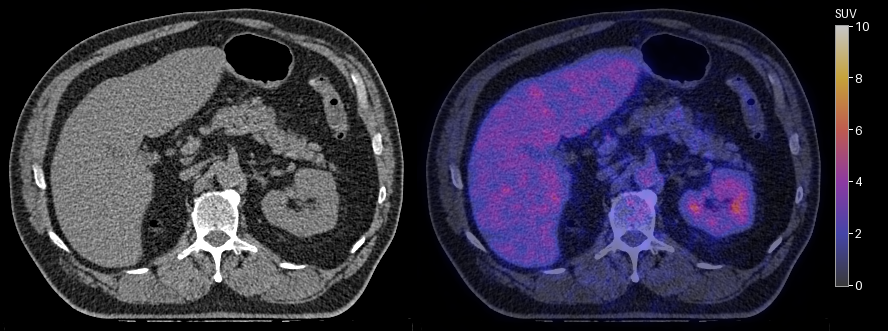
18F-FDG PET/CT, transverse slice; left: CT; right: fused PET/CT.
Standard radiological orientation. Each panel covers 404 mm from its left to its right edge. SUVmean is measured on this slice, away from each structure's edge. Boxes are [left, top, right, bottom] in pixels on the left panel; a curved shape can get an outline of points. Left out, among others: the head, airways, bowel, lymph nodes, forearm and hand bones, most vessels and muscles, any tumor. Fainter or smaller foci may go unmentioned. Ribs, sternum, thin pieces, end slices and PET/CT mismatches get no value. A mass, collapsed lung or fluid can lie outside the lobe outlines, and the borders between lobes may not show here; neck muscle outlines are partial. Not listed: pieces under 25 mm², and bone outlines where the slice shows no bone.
Abdomen.
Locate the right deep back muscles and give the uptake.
At [120, 255, 212, 300]; SUVmean about 0.8.
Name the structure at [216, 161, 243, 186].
Aorta, SUVmean about 2.7.
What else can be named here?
Stomach: [222, 32, 293, 88]; SUVmean about 0.4
Vertebra: outline 225,191 232,193 238,203 236,237 255,247 256,251 242,248 236,252 230,248 220,252 217,282 214,279 216,261 210,251 199,248 183,257 179,255 197,240 191,217 194,200 202,193; SUVmean about 2.2
Left ribs: [373, 133, 381, 152] and [379, 187, 384, 202] and [351, 238, 364, 251] and [282, 263, 304, 268]
Left kidney: [262, 169, 338, 235]; SUVmean about 3.2
Portal and splenic vein: [180, 138, 199, 154] and [237, 129, 264, 143]
Inferior vena cava: [179, 166, 198, 180]
Liver: [50, 46, 224, 266]; SUVmean about 2.8
Right ribs: [33, 164, 44, 188] and [48, 230, 67, 249] and [127, 269, 147, 272]
Left adrenal gland: [262, 158, 273, 163]
Gallbladder: [136, 152, 147, 160]
Left deep back muscles: [224, 253, 315, 299]; SUVmean about 0.7
Pancreas: outline 244,99 269,107 280,129 306,136 308,143 318,144 326,161 324,165 276,154 263,135 247,128 219,126 211,129 211,118 217,110; SUVmean about 1.5
Increased uptake in or close to the left kidney lies at [272, 203, 282, 213] and [313, 192, 327, 216]; brightest of these: peak SUV 5.7 in this picture.